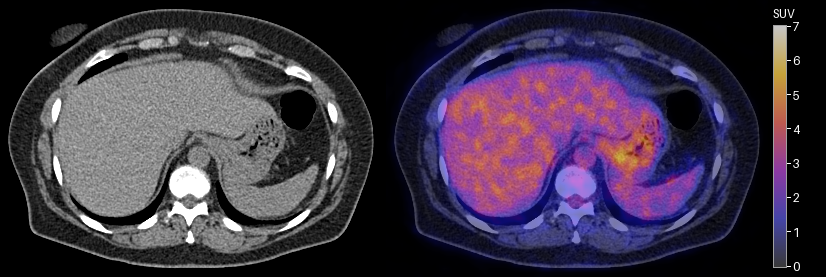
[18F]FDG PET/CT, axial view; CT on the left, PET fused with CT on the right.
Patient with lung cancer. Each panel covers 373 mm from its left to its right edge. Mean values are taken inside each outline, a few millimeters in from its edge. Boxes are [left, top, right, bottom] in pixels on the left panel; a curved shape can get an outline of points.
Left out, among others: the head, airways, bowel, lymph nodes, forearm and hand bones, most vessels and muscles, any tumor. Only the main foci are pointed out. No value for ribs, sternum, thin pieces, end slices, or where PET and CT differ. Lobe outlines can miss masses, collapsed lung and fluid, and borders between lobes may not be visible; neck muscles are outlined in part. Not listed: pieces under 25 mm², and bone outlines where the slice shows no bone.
Level of the lung bases and upper abdomen.
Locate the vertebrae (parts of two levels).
At [170, 166, 209, 196] and [169, 206, 208, 224] and [187, 231, 192, 242].
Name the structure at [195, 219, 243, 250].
Left deep back muscles, SUVmean about 0.9.
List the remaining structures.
Right middle lobe: outline 119,54 125,54 126,58 81,79 93,66
Spleen: [224, 165, 317, 216]; SUVmean about 2.6
Left lower lobe: outline 218,185 226,201 238,213 257,222 243,224 230,218 219,202
Right deep back muscles: [133, 217, 185, 245]; SUVmean about 0.9
Aorta: [187, 146, 209, 167]; SUVmean about 2.6
Right ribs: [87, 51, 109, 65] and [52, 100, 60, 121] and [53, 157, 61, 185] and [139, 215, 157, 227] and [82, 217, 111, 233]
Inferior vena cava: [167, 139, 178, 148]
Stomach: [212, 111, 285, 185]; SUVmean about 3.6; within 1 cm of its outline or inside it: peak SUV 5.7 in this picture
Liver: [56, 62, 272, 216]; SUVmean about 3.4
Right lower lobe: outline 167,176 162,198 152,215 143,221 110,224 87,212 115,219 132,216 155,201
Left ribs: [286, 66, 311, 81] and [329, 103, 335, 122] and [326, 156, 334, 178] and [276, 211, 308, 232] and [222, 217, 240, 229]